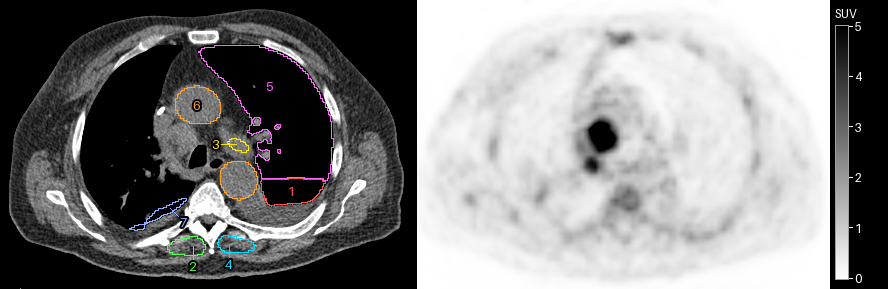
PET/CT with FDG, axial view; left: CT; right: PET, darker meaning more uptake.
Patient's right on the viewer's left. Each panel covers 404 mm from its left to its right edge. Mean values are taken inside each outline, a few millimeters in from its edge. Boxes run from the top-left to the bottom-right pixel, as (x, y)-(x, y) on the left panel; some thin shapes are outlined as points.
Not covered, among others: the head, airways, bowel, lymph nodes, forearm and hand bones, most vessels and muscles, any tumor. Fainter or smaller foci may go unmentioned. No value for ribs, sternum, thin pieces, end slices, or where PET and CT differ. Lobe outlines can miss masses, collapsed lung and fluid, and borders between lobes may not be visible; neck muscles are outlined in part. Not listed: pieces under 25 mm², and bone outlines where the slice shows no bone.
Chest.
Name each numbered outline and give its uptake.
1: left lower lobe, SUVmean 0.4
2: right deep back muscles, SUVmean 0.6
3: pulmonary artery
4: left deep back muscles, SUVmean 0.8
5: left upper lobe, SUVmean 0.3
6: aorta, SUVmean 1.2
7: right lower lobe
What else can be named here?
Right upper lobe: (81, 47)-(193, 227); SUVmean 0.5
Left scapula: outline (357, 180) (363, 180) (365, 182) (364, 187) (346, 199) (343, 212) (335, 221) (316, 232) (319, 227) (328, 224) (337, 217) (341, 211) (344, 198)
Right scapula: outline (52, 190) (61, 192) (71, 213) (88, 230) (101, 235) (104, 240) (80, 227) (65, 206) (49, 199) (47, 192)
Sternum: (189, 30)-(218, 43)
Vertebrae (parts of two levels): (189, 182)-(226, 217) and (192, 221)-(205, 230) and (211, 221)-(225, 230) and (191, 227)-(225, 252) and (232, 231)-(243, 238); SUVmean 2.5
Right ribs: (114, 44)-(146, 69) and (72, 113)-(83, 161) and (81, 193)-(102, 224) and outline (187, 209) (192, 216) (191, 222) (170, 237) (166, 244) (138, 246) (137, 242) (176, 225) (183, 219)
Left ribs: (264, 42)-(303, 64) and (324, 88)-(339, 123) and (332, 145)-(340, 175) and outline (323, 204) (317, 220) (294, 237) (253, 239) (224, 218) (228, 210) (234, 218) (248, 224) (287, 228) (307, 219)
There is a focus of increased uptake in the chest, right of the midline, next to the aorta (peak above SUV 5, the top of the scale), at (171, 122)-(199, 151). A focus of increased uptake lies in the chest, right of the midline, at (171, 159)-(179, 169); peak SUV 4.9 in this picture.